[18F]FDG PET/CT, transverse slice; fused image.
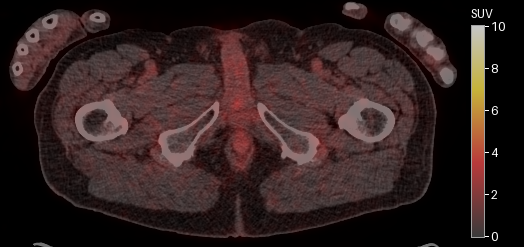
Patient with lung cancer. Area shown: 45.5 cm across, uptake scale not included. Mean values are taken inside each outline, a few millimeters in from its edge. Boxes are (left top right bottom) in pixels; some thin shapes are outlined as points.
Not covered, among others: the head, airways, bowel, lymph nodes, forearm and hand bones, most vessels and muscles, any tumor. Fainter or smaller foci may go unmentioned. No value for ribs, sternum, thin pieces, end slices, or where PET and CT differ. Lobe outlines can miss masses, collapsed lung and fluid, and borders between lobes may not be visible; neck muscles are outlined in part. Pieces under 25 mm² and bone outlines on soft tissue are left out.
Pelvis.
| Structure | Location | Uptake |
|---|---|---|
| left gluteus maximus | (264 150 398 211) | SUVmean about 0.6 |
| right gluteus maximus | (75 150 217 209) | SUVmean about 0.6 |
| left iliopsoas | (339 87 357 103) | - |
| right iliopsoas | (113 92 127 106) | - |
| left inferior pubic (ischiopubic) ramus and ischium | (258 103 318 165) | SUVmean about 0.7 |
| right inferior pubic (ischiopubic) ramus and ischium | (159 103 218 166) | SUVmean about 0.7 |
| left femur | (339 98 394 142) | SUVmean about 0.6 |
| right femur | (75 100 127 141) | SUVmean about 0.6 |